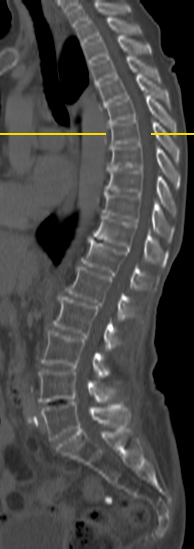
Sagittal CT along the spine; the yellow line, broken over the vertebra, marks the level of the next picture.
Level: T7.
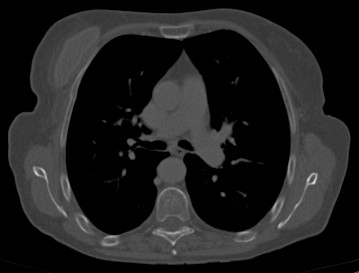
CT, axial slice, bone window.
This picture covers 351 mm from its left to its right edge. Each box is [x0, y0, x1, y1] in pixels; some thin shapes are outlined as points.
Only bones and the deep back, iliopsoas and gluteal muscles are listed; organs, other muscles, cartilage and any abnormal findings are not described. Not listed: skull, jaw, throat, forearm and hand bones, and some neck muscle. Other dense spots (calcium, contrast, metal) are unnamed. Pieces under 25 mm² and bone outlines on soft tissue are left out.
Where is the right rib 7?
At [102, 236, 118, 246].
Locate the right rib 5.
At [61, 176, 69, 201].
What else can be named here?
Left scapula: [278, 172, 317, 227]
Right rib 4: outline 87,64 75,91 71,115 67,122 66,138 61,147 62,125 70,103 70,93 76,77
T7: [156, 187, 188, 221] and [152, 228, 194, 244]
Left rib 5: [287, 156, 294, 184]
Left rib 6: [270, 199, 283, 221]
Left rib 4: outline 273,70 280,77 288,94 292,115 294,116 294,132 292,132 292,127 290,126 286,102
Sternum: [159, 25, 191, 38]
Left paraspinal muscles: [179, 236, 209, 250]
Right paraspinal muscles: [135, 238, 168, 252]
Right rib 6: [76, 214, 92, 233]
Right scapula: [33, 166, 65, 215]
Left rib 7: [235, 231, 254, 241]